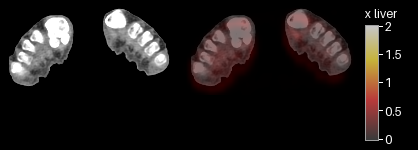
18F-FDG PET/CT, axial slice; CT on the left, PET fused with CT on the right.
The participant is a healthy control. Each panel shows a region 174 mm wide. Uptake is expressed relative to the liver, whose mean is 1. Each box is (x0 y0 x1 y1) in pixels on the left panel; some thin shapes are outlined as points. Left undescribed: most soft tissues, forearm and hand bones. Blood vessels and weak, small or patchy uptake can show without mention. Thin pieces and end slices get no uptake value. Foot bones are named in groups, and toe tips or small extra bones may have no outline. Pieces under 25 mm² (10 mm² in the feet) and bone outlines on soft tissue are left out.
Ankle or foot level.
| Structure | Location | Uptake |
|---|---|---|
| left metatarsal bones | outline 134,23 150,34 151,40 157,45 157,51 164,55 162,63 157,62 156,54 150,53 148,45 142,44 138,36 132,37 129,34 128,30 and (106 11 126 31) | mean uptake 0.1 times the liver's |
| right metatarsal bones | (46 18 68 46) and (31 31 43 42) and (24 41 33 51) and (19 52 28 62) and (13 63 21 72) | mean uptake 0.1 times the liver's |